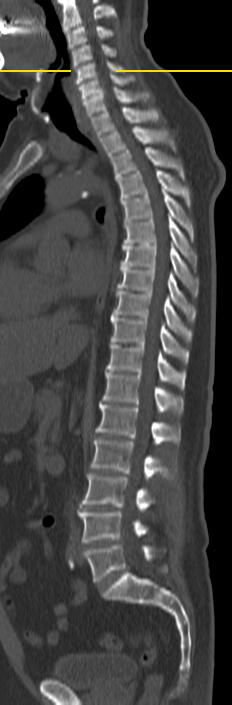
The yellow line on this side view shows where the following axial slice lies.
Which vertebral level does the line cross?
The slice is at C5.
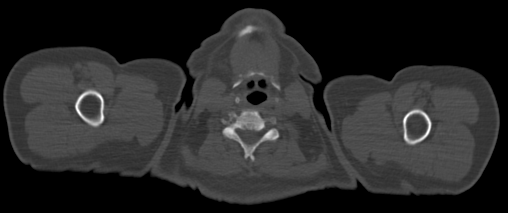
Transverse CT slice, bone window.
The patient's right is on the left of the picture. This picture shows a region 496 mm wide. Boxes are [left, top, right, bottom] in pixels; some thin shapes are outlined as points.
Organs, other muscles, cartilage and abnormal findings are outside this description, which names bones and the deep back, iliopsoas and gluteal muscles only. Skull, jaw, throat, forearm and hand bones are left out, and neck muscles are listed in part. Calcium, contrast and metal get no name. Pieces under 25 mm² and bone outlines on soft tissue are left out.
Labeled structures:
C5 vertebra: outline 248,109 256,111 261,118 273,117 276,120 274,124 264,120 260,130 234,129 246,145 254,145 264,134 277,137 260,142 251,152 253,160 250,156 244,157 244,149 237,140 223,134 223,129 229,125 221,120 228,121 229,112 239,115
Part of C6: [266, 129, 277, 136]
Left humerus: [403, 108, 431, 145]
Right humerus: [75, 89, 104, 127]
Left deep back muscles (part): [257, 148, 276, 167]